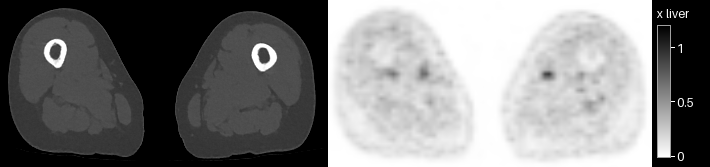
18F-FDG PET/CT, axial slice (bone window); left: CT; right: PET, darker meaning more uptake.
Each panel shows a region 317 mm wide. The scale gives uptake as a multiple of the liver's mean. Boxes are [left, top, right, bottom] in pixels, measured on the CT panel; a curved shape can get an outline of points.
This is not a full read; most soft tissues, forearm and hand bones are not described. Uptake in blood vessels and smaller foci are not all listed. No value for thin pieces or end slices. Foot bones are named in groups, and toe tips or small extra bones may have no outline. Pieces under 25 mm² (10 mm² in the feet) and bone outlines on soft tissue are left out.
Thigh level.
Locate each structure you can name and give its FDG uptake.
The left femur is at [251, 41, 278, 71], about 0.1 x liver. Right femur, [44, 37, 67, 68], about 0.1 x liver.